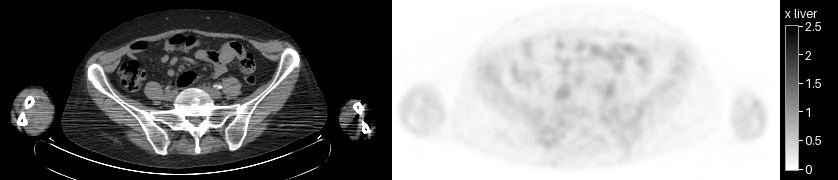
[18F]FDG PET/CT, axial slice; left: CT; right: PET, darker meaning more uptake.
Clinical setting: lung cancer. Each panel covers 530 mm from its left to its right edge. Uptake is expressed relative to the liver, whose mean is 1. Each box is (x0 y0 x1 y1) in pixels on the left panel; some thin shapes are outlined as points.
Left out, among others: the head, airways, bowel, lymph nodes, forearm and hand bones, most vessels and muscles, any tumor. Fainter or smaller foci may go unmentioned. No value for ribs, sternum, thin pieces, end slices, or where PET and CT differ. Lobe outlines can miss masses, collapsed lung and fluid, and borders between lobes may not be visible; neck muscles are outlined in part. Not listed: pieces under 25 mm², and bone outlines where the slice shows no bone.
The slice passes through the pelvis.
Left iliac artery at (214 83 221 88). Right iliac artery at (165 85 171 91). Left iliac vein: (203 86 221 98). Right iliac vein: (165 92 174 100). Left paraspinal muscles (201 134 223 152): about 0.3 x liver. Right paraspinal muscles, (170 134 193 153), about 0.3 x liver. Left gluteus maximus: (247 125 266 140). Right gluteus maximus at (125 132 147 148). Left gluteus medius outline 293,71 296,72 296,80 281,107 261,124 251,127 252,117 259,105: about 0.3 x liver. Right gluteus medius outline 92,90 112,101 131,116 141,127 142,133 110,118 92,99: about 0.3 x liver. Left psoas muscle, (222 78 240 96), about 0.3 x liver. Left iliacus muscle: outline 273,75 274,76 270,83 261,92 248,100 241,100 267,82. Right psoas muscle, (145 82 164 100), about 0.3 x liver. The right iliacus muscle is at (121 96 145 108). The left iliac bone is at outline 288,48 297,54 297,65 255,106 248,119 245,135 240,145 231,150 226,139 226,128 235,119 242,105 257,97 273,82 279,70 282,54, about 0.4 x liver. Right iliac bone, outline 93,64 101,67 109,87 120,99 147,112 151,120 165,132 168,140 165,154 155,151 139,121 130,112 94,86 88,78 88,69, about 0.5 x liver. The sacrum is at (150 102 239 144), about 0.5 x liver. The vertebra is at (177 88 207 100).